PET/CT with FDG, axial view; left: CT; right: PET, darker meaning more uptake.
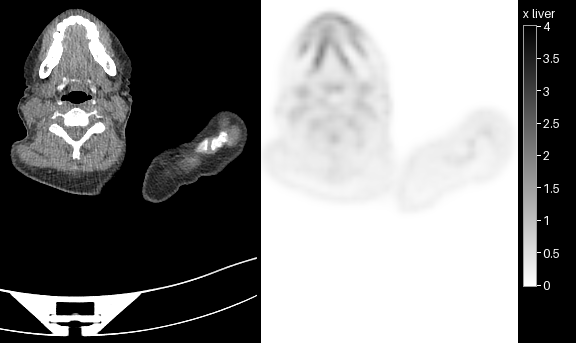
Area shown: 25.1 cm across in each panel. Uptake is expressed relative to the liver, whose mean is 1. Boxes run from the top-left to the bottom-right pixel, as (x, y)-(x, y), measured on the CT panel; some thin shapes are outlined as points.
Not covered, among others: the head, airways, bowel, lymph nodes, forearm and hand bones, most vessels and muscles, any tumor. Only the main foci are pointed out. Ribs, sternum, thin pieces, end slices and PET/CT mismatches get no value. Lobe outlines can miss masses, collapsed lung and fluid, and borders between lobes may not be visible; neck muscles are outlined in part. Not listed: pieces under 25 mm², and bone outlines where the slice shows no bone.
Level of the middle cervical spine.
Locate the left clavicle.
At (199, 141)-(207, 149).
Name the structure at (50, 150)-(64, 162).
Right deep back muscles (part).
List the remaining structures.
Left deep back muscles (part): (87, 154)-(95, 162)
Cervical vertebrae (parts of two levels): (53, 108)-(101, 126) and outline (99, 122) (104, 129) (101, 132) (91, 133) (79, 145) (79, 158) (73, 158) (74, 147) (70, 142) (50, 130) (51, 125) (56, 123) (70, 139) (76, 142)
Left scapula: (211, 133)-(227, 149)
There is a focus of increased uptake at the level of the middle of the neck, over 4 cm in front of the spine (peak uptake 2.0 times the liver's mean), at (54, 36)-(67, 66).